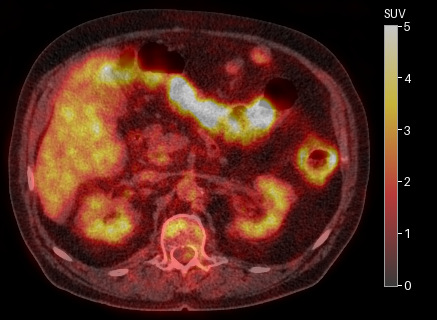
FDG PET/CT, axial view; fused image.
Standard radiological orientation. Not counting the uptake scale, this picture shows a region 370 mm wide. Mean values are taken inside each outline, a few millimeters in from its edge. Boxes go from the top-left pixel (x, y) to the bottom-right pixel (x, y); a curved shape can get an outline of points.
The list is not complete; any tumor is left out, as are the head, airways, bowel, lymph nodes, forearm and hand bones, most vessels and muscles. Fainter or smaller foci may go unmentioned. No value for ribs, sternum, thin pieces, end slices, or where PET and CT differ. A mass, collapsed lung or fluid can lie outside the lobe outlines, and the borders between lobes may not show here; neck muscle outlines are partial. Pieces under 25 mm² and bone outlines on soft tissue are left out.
Abdominal level.
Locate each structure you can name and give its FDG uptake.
| Structure | Location | Uptake |
|---|---|---|
| gallbladder | (90, 76) to (126, 113) | SUVmean about 2.3, below the liver |
| left kidney | (235, 174) to (296, 238) | SUVmean about 2.9, similar to the liver |
| right kidney | (75, 193) to (139, 241) | SUVmean about 2.9, similar to the liver |
| liver | (35, 48) to (126, 222) | SUVmean about 2.8 |
| pancreas | (143, 123) to (168, 164) | SUVmean about 1.9, below the liver |
| aorta | (177, 179) to (199, 199) | SUVmean about 2.1, below the liver |
| inferior vena cava | (141, 170) to (163, 181) | - |
| portal and splenic vein | (161, 133) to (183, 152) | - |
| left deep back muscles | (190, 267) to (262, 296) | SUVmean about 0.9 |
| right deep back muscles | (96, 268) to (179, 298) | SUVmean about 0.9 |
| vertebra | (149, 214) to (226, 273) | SUVmean about 2.3 |
| right ribs | (27, 166) to (32, 189) and (53, 246) to (71, 259) and (109, 270) to (126, 275) | - |
| left ribs | (314, 230) to (329, 247) and (250, 267) to (269, 272) | - |
There is also increased uptake at (245, 100) to (273, 129), (329, 152) to (336, 167) and (300, 152) to (304, 164) (highest among them: peak over SUV 5, where the scale ends), outside the named organs. Uptake is also increased at (169, 77) to (240, 132) and (100, 65) to (128, 80) (highest among them: peak over SUV 5, where the scale ends).